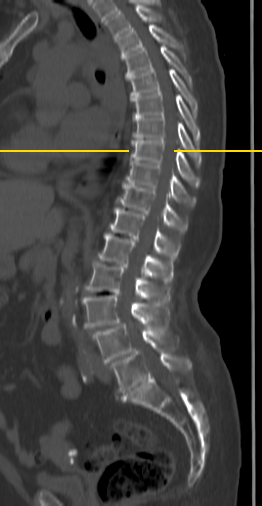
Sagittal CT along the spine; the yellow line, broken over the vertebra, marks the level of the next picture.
The line crosses the T9 vertebral body.
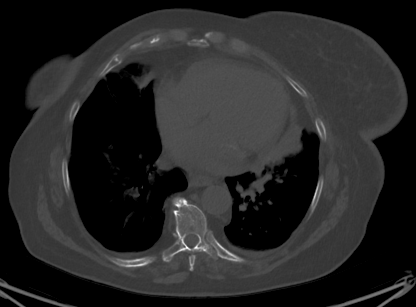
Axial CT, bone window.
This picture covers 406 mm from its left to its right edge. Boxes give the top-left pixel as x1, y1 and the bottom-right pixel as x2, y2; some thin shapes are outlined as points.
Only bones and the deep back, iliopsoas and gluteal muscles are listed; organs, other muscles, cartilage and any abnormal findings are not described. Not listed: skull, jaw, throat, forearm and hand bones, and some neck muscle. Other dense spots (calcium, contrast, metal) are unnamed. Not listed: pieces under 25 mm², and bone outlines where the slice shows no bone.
[{"structure": "part of T8", "location": "x1=189 y1=254 x2=195 y2=268"}, {"structure": "T9 vertebra", "location": "x1=163 y1=202 x2=213 y2=261"}, {"structure": "left 6th rib", "location": "x1=289 y1=79 x2=307 y2=98"}, {"structure": "left 7th rib", "location": "x1=316 y1=120 x2=325 y2=141"}, {"structure": "left 8th rib", "location": "x1=307 y1=180 x2=321 y2=219"}, {"structure": "left 9th rib", "location": "outline 209,231 224,249 243,260 230,260 219,256 208,240 207,234"}, {"structure": "right 6th rib", "location": "x1=99 y1=59 x2=119 y2=77"}, {"structure": "right 7th rib", "location": "x1=70 y1=102 x2=78 y2=122"}, {"structure": "right 8th rib", "location": "x1=62 y1=161 x2=69 y2=196"}, {"structure": "right 9th rib", "location": "x1=114 y1=255 x2=156 y2=266"}, {"structure": "sternum", "location": "x1=191 y1=39 x2=207 y2=46"}, {"structure": "left deep back muscles", "location": "x1=197 y1=255 x2=235 y2=274"}, {"structure": "right deep back muscles", "location": "x1=153 y1=255 x2=186 y2=273"}]